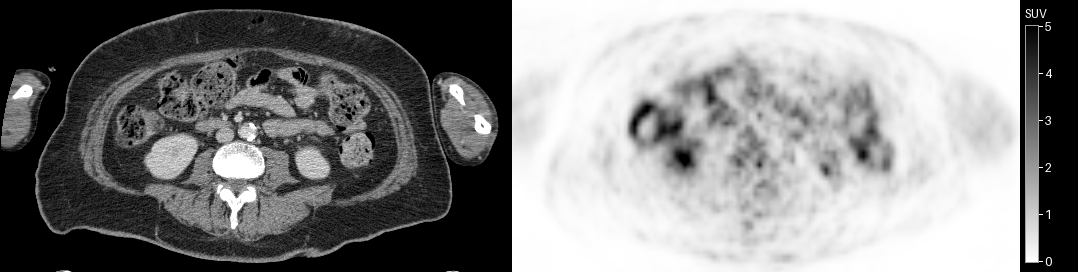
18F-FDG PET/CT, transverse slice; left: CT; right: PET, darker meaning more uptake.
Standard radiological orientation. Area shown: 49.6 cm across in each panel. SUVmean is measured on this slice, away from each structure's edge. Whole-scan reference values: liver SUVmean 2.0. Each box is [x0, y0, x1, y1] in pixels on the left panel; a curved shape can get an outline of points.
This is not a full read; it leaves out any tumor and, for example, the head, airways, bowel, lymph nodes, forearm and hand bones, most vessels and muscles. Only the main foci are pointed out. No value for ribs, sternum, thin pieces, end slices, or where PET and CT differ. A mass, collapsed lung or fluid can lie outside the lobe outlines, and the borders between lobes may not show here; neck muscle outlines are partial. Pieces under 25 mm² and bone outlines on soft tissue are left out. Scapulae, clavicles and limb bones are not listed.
Abdominal level.
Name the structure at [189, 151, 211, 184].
Right psoas, SUVmean about 0.9.
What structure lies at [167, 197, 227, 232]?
Right deep back muscles, SUVmean about 0.7.
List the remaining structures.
Vertebrae (parts of two levels): [212, 142, 263, 178] and [248, 186, 256, 199] and outline 221,190 230,191 235,199 244,191 250,193 251,198 244,201 236,211 237,222 234,227 231,225 232,208 225,199 221,198
Left deep back muscles: [241, 199, 303, 238]; SUVmean about 0.8
Left kidney: [295, 146, 330, 178]
Left psoas: [266, 150, 291, 187]; SUVmean about 1.1
Aorta: [238, 123, 256, 139]; SUVmean about 1.1, below the liver
Right kidney: [144, 134, 197, 178]; SUVmean about 3.1, above the liver
Inferior vena cava: [215, 128, 233, 142]
Increased uptake in or close to the right kidney lies at [147, 122, 168, 136] and [163, 150, 178, 167]; highest among them: peak over SUV 5, where the scale ends.
There is also increased uptake at [120, 104, 140, 133] and [196, 86, 202, 101] (highest among them: peak over SUV 5, where the scale ends), outside the named organs. Uptake is also increased at [347, 149, 353, 158] (peak SUV 4.8 in this picture).